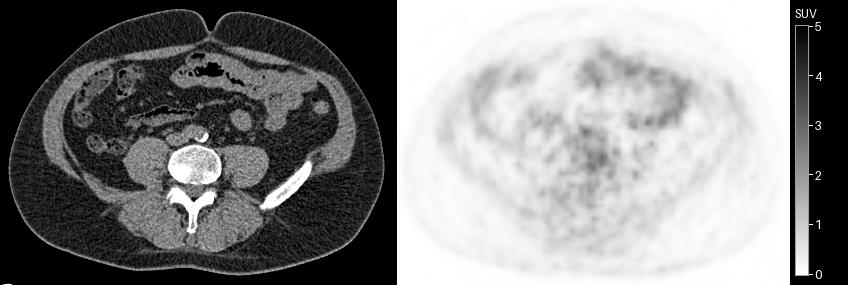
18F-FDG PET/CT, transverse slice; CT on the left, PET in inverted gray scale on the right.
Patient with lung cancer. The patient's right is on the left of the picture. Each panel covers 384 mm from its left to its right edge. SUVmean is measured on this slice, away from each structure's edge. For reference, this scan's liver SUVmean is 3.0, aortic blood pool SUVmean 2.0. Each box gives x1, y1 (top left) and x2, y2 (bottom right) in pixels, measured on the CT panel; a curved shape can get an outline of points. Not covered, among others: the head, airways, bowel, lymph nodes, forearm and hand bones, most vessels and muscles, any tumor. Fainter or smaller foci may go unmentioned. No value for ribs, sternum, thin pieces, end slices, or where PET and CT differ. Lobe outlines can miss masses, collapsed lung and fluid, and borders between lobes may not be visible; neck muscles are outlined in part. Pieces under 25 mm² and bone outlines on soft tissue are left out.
Lower abdomen, at the iliac crests.
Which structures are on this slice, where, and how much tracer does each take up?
The left common iliac artery is at x1=197 y1=128 x2=208 y2=141. Right common iliac artery at x1=183 y1=125 x2=196 y2=136. Left deep back muscles x1=200 y1=199 x2=260 y2=249: SUVmean 0.7. The right deep back muscles are at x1=121 y1=197 x2=185 y2=245, SUVmean 0.8. The left psoas is at x1=224 y1=145 x2=265 y2=185, SUVmean 0.8. Right psoas x1=126 y1=137 x2=166 y2=184: SUVmean 0.7. Left ilium outline 307,160 311,162 311,170 305,181 279,204 261,208 266,197 282,186: SUVmean 0.7. Vertebrae (parts of two levels), x1=167 y1=145 x2=220 y2=184 and x1=167 y1=188 x2=176 y2=196 and outline 178,191 190,202 196,202 206,193 212,196 211,202 197,209 197,225 192,232 187,230 189,211 186,206 182,202 170,202 173,194, SUVmean 1.7.